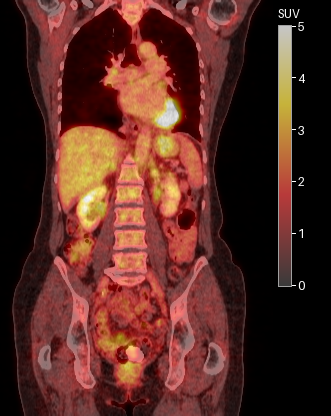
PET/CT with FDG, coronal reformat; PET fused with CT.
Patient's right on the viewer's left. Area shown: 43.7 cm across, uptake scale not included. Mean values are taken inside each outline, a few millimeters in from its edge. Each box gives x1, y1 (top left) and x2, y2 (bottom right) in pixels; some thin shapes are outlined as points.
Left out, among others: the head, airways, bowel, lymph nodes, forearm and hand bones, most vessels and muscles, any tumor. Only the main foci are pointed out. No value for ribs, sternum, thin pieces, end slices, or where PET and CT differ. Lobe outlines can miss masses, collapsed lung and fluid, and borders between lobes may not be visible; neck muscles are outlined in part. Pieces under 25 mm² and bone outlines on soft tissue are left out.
The plane lies in the middle of the trunk.
Left adrenal gland at x1=149 y1=157 x2=154 y2=164. Right adrenal gland: x1=106 y1=165 x2=115 y2=175. Left kidney, x1=160 y1=176 x2=180 y2=216 and x1=151 y1=169 x2=159 y2=177, SUVmean 2.9. The right kidney is at x1=76 y1=186 x2=105 y2=231, SUVmean 3.6. Liver x1=57 y1=127 x2=115 y2=213: SUVmean 3.0. Left lower lobe: outline 175,124 180,129 189,129 190,127 198,126 199,140 192,134 190,134 187,130 174,130. Right lower lobe x1=60 y1=88 x2=120 y2=134: SUVmean 0.7. Right middle lobe x1=62 y1=79 x2=110 y2=96: SUVmean 0.6. Left upper lobe x1=139 y1=9 x2=199 y2=128: SUVmean 0.7. Right upper lobe x1=62 y1=9 x2=129 y2=81: SUVmean 0.6. Spleen x1=174 y1=135 x2=202 y2=190: SUVmean 2.1. Stomach x1=153 y1=135 x2=178 y2=156: SUVmean 3.5. Myocardium, x1=160 y1=103 x2=178 y2=126, peak above SUV 5, the top of the scale. Left atrium, x1=120 y1=81 x2=164 y2=117, SUVmean 2.4. The aorta is at x1=135 y1=127 x2=150 y2=164 and x1=139 y1=43 x2=156 y2=57, SUVmean 2.5. The left iliac vein is at x1=146 y1=270 x2=164 y2=299, SUVmean 2.0. Right iliac vein: x1=97 y1=275 x2=107 y2=291. The inferior vena cava is at x1=110 y1=139 x2=120 y2=166 and x1=118 y1=122 x2=127 y2=134. The portal and splenic vein is at x1=172 y1=161 x2=178 y2=166 and x1=177 y1=169 x2=180 y2=171. Pulmonary artery, x1=107 y1=69 x2=140 y2=81 and x1=144 y1=58 x2=157 y2=72, SUVmean 2.2. The left gluteus medius is at x1=193 y1=266 x2=224 y2=342, SUVmean 1.0. The right gluteus medius is at x1=34 y1=266 x2=63 y2=342, SUVmean 0.9. Left gluteus minimus at outline 190,294 192,296 192,312 202,334 195,333 191,327 191,320 187,312 187,298. Right gluteus minimus at x1=63 y1=292 x2=72 y2=333. The left psoas is at x1=144 y1=195 x2=164 y2=284, SUVmean 1.0. Left iliopsoas outline 190,270 192,270 192,273 187,284 181,290 178,297 171,301 168,297 169,290: SUVmean 0.9. Right psoas x1=92 y1=201 x2=113 y2=276: SUVmean 1.0. Right iliopsoas x1=68 y1=268 x2=90 y2=297: SUVmean 0.9. The left ilium, acetabulum and ischium are at outline 200,257 204,257 206,263 190,283 185,302 186,316 192,330 192,348 183,356 184,372 181,381 174,389 169,389 165,385 165,380 169,372 169,345 172,331 170,305 190,282 194,266, SUVmean 1.2. Right ilium, acetabulum and ischium outline 55,257 59,257 62,260 70,286 86,300 86,338 89,343 89,372 94,380 92,387 83,387 75,376 75,356 73,350 67,344 69,326 73,316 73,296 54,261: SUVmean 1.2. Sacrum x1=112 y1=275 x2=143 y2=286: SUVmean 1.9. Left clavicle at x1=176 y1=0 x2=185 y2=8. Right clavicle at x1=82 y1=0 x2=92 y2=6. Left femur x1=203 y1=343 x2=224 y2=376: SUVmean 0.6. Right femur x1=38 y1=345 x2=50 y2=370: SUVmean 0.5. The left humerus is at x1=207 y1=0 x2=235 y2=25, SUVmean 0.4. The right humerus is at x1=38 y1=0 x2=59 y2=12, SUVmean 0.4. Left scapula: x1=207 y1=15 x2=217 y2=29 and x1=193 y1=6 x2=197 y2=14. The right scapula is at x1=48 y1=2 x2=65 y2=29 and x1=70 y1=0 x2=76 y2=10, SUVmean 1.2. Vertebrae (parts of 8 levels), x1=121 y1=0 x2=143 y2=14 and x1=123 y1=13 x2=139 y2=23 and x1=124 y1=154 x2=132 y2=162 and x1=118 y1=165 x2=142 y2=183 and x1=115 y1=186 x2=142 y2=203 and x1=114 y1=208 x2=143 y2=226 and x1=113 y1=230 x2=145 y2=248 and x1=108 y1=253 x2=145 y2=273, SUVmean 2.5. The right ribs are at x1=95 y1=0 x2=112 y2=14 and x1=73 y1=28 x2=78 y2=35 and x1=64 y1=45 x2=67 y2=51 and x1=60 y1=62 x2=63 y2=70 and x1=57 y1=79 x2=60 y2=85 and x1=57 y1=92 x2=61 y2=100 and x1=57 y1=105 x2=60 y2=113 and x1=57 y1=122 x2=60 y2=132 and x1=55 y1=148 x2=57 y2=158 and x1=54 y1=174 x2=56 y2=181 and x1=57 y1=202 x2=59 y2=209. Left ribs: outline 149,0 151,0 155,4 158,4 165,11 168,11 171,15 171,18 163,14 156,6 145,6 146,2 148,2 and x1=186 y1=28 x2=192 y2=35 and x1=196 y1=43 x2=199 y2=50 and x1=198 y1=60 x2=202 y2=66 and x1=200 y1=75 x2=203 y2=81 and x1=200 y1=90 x2=204 y2=98 and x1=199 y1=105 x2=202 y2=113 and x1=199 y1=124 x2=202 y2=136 and x1=203 y1=150 x2=206 y2=160 and x1=204 y1=176 x2=206 y2=183 and x1=202 y1=201 x2=204 y2=209.
Increased uptake in or close to the right kidney lies at x1=83 y1=191 x2=93 y2=201 and x1=83 y1=206 x2=86 y2=211; brightest of these: peak above SUV 5, the top of the scale.